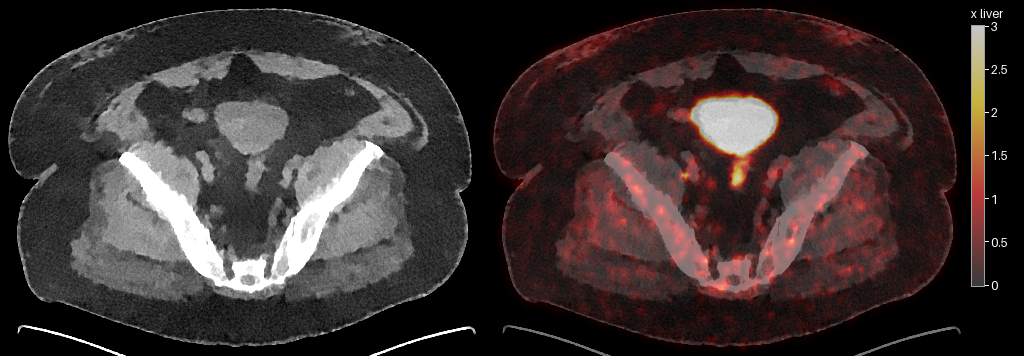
18F-FDG PET/CT, transverse slice; CT on the left, PET fused with CT on the right.
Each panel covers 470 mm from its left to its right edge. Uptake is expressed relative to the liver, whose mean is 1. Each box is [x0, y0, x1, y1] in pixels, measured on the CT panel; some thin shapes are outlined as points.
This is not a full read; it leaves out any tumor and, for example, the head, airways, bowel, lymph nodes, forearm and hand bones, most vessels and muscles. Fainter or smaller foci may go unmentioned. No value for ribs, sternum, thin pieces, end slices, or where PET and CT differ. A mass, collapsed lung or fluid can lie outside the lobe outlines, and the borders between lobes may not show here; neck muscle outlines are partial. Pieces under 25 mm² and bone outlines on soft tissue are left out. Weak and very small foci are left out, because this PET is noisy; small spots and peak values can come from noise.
Pelvic level.
Anatomy and uptake:
- Urinary bladder: [224, 109, 273, 152]; peak above 3 times the liver's mean, the top of the scale
- Left iliac artery: [290, 154, 300, 166]
- Right iliac artery: [196, 151, 208, 161]
- Left iliac vein: [281, 165, 292, 186]
- Right iliac vein: [201, 162, 214, 181]
- Left gluteus maximus: [295, 239, 408, 295]; mean uptake 0.3 times the liver's
- Right gluteus maximus: [76, 234, 200, 297]; mean uptake 0.3 times the liver's
- Left gluteus medius: [323, 171, 400, 255]; mean uptake 0.4 times the liver's
- Right gluteus medius: [93, 176, 179, 257]; mean uptake 0.4 times the liver's
- Left gluteus minimus: [344, 159, 382, 204]; mean uptake 0.4 times the liver's
- Right gluteus minimus: outline 118,167 132,174 152,203 165,214 165,220 159,220 133,200 116,180; mean uptake 0.2 times the liver's
- Left iliopsoas: [295, 131, 365, 201]; mean uptake 0.2 times the liver's
- Right iliopsoas: [135, 142, 195, 200]; mean uptake 0.2 times the liver's
- Left ilium: outline 368,141 381,149 381,155 366,164 350,194 330,210 312,254 293,274 291,239 297,215 336,183; mean uptake 0.5 times the liver's
- Right ilium: outline 125,152 146,163 175,197 192,210 206,241 203,272 191,265 168,216 148,197 138,178 121,162; mean uptake 0.5 times the liver's
- Sacrum: outline 290,227 290,274 283,283 271,283 248,294 232,286 218,286 205,274 209,242 225,278 233,277 234,264 261,261 264,262 264,277 269,278; mean uptake 0.5 times the liver's
Increased uptake in or close to the urinary bladder lies at [205, 97, 292, 156]; peak above 3 times the liver's mean, the top of the scale. The bladder's uptake reaches beyond its CT outline.
There is increased uptake at [248, 170, 256, 184] (peak uptake 2.9 times the liver's mean).